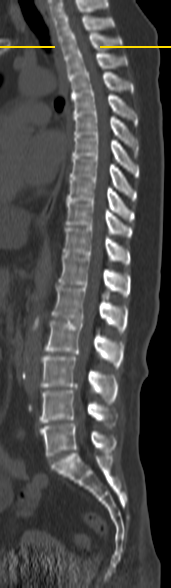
The yellow line on this side view shows where the following axial slice lies.
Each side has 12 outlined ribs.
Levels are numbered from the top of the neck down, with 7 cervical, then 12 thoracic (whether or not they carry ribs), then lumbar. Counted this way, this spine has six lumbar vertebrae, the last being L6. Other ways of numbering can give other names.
Level: T3.
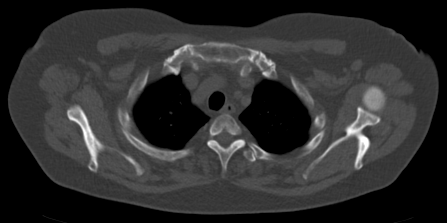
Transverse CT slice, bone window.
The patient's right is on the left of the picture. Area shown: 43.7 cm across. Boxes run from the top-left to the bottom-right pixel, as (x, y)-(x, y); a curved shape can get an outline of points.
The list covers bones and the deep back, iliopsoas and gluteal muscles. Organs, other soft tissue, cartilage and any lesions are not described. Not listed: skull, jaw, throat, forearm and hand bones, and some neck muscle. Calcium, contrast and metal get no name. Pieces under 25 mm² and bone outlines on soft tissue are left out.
Structures:
- T3 vertebra: (209, 114)-(240, 136) and outline (209, 140) (214, 140) (223, 148) (227, 148) (234, 142) (244, 143) (230, 155) (224, 174) (221, 171) (223, 169) (220, 157) (213, 148) (209, 147)
- Part of T4: (245, 151)-(254, 161) and (235, 140)-(244, 142)
- Left 1st rib: (255, 51)-(276, 77)
- Left 2nd rib: (291, 78)-(313, 107)
- Left 3rd rib: (314, 114)-(324, 130)
- Left 4th rib: (300, 131)-(324, 156) and (250, 144)-(273, 159)
- Right 1st rib: (163, 46)-(184, 74)
- Right 2nd rib: (128, 72)-(147, 101)
- Right 3rd rib: (118, 111)-(130, 126)
- Right 4th rib: outline (123, 129) (134, 139) (151, 148) (160, 151) (188, 151) (179, 158) (157, 158) (132, 144)
- Sternum: (192, 42)-(249, 63)
- Left clavicle: (240, 63)-(252, 76)
- Right clavicle: (189, 60)-(198, 69)
- Left humerus: (360, 85)-(387, 115)
- Left scapula: outline (358, 106) (379, 115) (380, 120) (363, 129) (371, 144) (362, 165) (356, 168) (357, 144) (354, 139) (330, 146) (346, 134) (342, 127) (355, 118)
- Right scapula: outline (76, 103) (81, 105) (104, 145) (118, 148) (136, 165) (105, 149) (97, 155) (96, 169) (89, 168) (81, 128) (66, 113)
- Left deep back muscles: (231, 155)-(260, 178)
- Right deep back muscles: (186, 151)-(219, 176)